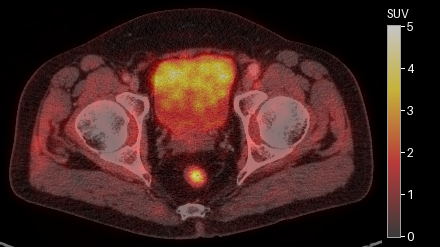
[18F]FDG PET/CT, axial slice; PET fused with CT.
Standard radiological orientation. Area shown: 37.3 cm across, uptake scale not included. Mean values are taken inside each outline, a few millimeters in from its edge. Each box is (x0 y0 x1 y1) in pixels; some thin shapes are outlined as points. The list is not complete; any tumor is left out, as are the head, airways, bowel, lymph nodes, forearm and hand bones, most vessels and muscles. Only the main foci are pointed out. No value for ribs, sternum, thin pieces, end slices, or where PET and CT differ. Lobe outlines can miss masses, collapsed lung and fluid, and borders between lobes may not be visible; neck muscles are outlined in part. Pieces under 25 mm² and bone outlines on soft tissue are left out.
The slice passes through the pelvis.
| Structure | Location | Uptake |
|---|---|---|
| urinary bladder | (155 58 232 130) | peak SUV 4.4 in this picture |
| left external iliac or femoral artery | (249 63 259 76) | - |
| right external iliac or femoral artery | (122 74 128 81) | - |
| left external iliac or femoral vein | (242 74 253 87) | - |
| right external iliac or femoral vein | (129 77 139 90) | - |
| left gluteus maximus | (222 151 351 218) | SUVmean 0.6 |
| right gluteus maximus | (32 157 171 222) | SUVmean 0.6 |
| left gluteus medius | (320 108 344 155) | SUVmean 0.8 |
| right gluteus medius | (37 108 56 155) | SUVmean 1.2 |
| left gluteus minimus | (305 96 325 149) | - |
| right gluteus minimus | (55 120 65 144) | - |
| left iliopsoas | (260 63 294 92) | SUVmean 0.8 |
| right iliopsoas | (88 68 119 90) | SUVmean 0.9 |
| left hip bone around the acetabulum | outline 248,91 261,91 267,96 251,119 257,135 261,133 269,142 288,145 291,150 238,181 238,173 248,159 248,142 242,117 234,109 234,97 | SUVmean 0.9 |
| right hip bone around the acetabulum | (100 93 148 179) | SUVmean 1.0 |
| sacrum | (178 203 204 218) | SUVmean 0.4 |
| left femur | (256 96 309 148) | SUVmean 0.6 |
| right femur | (74 100 128 153) | SUVmean 0.5 |
Increased uptake in or close to the urinary bladder lies at (171 71 181 78) and (219 74 226 78); brightest of these: peak SUV 4.4 in this picture.